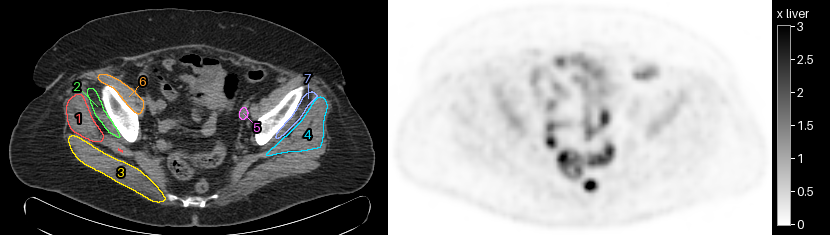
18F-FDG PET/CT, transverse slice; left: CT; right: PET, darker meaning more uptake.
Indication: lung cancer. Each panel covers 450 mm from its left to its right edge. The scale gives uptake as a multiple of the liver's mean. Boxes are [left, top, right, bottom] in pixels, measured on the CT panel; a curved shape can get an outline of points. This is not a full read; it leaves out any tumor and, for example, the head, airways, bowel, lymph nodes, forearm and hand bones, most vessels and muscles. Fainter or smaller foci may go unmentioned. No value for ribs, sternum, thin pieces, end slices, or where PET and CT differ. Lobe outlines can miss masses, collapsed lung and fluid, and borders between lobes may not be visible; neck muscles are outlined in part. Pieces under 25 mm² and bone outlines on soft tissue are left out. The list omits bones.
Pelvic level.
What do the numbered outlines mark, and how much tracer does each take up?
1: right gluteus medius, mean uptake 0.4 times the liver's
2: right gluteus minimus, mean uptake 0.3 times the liver's
3: right gluteus maximus, mean uptake 0.3 times the liver's
4: left gluteus medius, mean uptake 0.3 times the liver's
5: left external iliac vein
6: right iliopsoas, mean uptake 0.4 times the liver's
7: left gluteus minimus
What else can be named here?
Left external iliac artery: [243, 102, 248, 107]
Right external iliac artery: [146, 96, 152, 104]
Right external iliac vein: [149, 103, 155, 114]
Left gluteus maximus: outline 318,148 320,154 313,168 276,178 246,197 234,199 229,196 234,185 264,163; mean uptake 0.2 times the liver's
Left iliopsoas: outline 291,79 299,81 296,88 264,114 258,117 251,115 249,109 252,104; mean uptake 0.3 times the liver's
There is also increased uptake at [170, 152, 180, 165], [197, 181, 207, 190], [159, 138, 166, 146], [214, 113, 219, 123], [209, 156, 219, 162] and [218, 147, 223, 156] (highest among them: peak above 3 times the liver's mean, the top of the scale), outside the named organs.